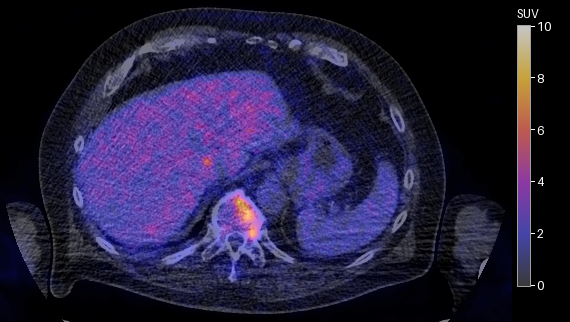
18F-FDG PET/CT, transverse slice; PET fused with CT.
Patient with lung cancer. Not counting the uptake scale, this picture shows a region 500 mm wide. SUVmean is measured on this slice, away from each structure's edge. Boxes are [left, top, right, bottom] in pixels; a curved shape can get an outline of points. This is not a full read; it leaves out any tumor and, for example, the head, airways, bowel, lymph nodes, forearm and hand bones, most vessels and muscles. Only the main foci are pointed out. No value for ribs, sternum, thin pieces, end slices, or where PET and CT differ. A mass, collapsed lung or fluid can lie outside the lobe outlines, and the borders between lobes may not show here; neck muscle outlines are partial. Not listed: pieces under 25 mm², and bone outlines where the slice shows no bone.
The slice passes through the abdomen.
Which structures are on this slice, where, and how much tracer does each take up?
Structures:
- Liver: [80, 69, 294, 244]; SUVmean 2.8
- Right lower lobe: [194, 223, 202, 234]
- Spleen: [295, 161, 399, 254]; SUVmean 1.9
- Stomach: [278, 126, 351, 200]; SUVmean 1.5
- Aorta: [257, 181, 285, 213]; SUVmean 1.6
- Inferior vena cava: [211, 163, 237, 179]; SUVmean 1.9
- Left deep back muscles: [240, 262, 313, 297]; SUVmean 0.8
- Right deep back muscles: [166, 258, 225, 285]; SUVmean 0.7
- Vertebrae (parts of two levels): [201, 191, 264, 265] and [229, 266, 235, 281]; SUVmean 2.1 outside the focus
- Right ribs: [104, 71, 121, 93] and [75, 135, 82, 150] and [74, 188, 82, 205] and [202, 227, 212, 242] and [95, 237, 117, 253] and [161, 245, 197, 264]
- Left ribs: [391, 106, 404, 130] and [405, 169, 413, 187] and [392, 211, 407, 230] and [262, 234, 294, 262] and [348, 251, 374, 267]
There is a focus of increased uptake in the spine (peak SUV 8.4 in this picture), at [232, 194, 258, 239].